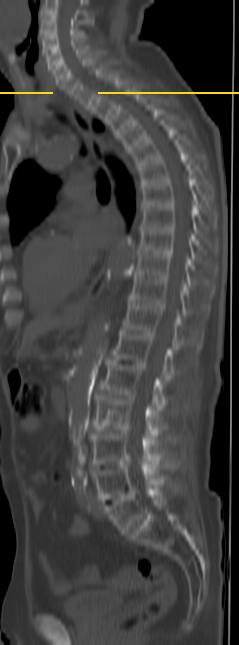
The yellow line on this side view shows where the following axial slice lies.
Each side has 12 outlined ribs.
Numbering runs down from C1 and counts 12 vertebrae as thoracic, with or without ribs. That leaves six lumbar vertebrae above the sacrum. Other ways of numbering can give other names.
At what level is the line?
The line crosses the T1 vertebral body.
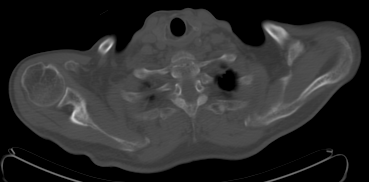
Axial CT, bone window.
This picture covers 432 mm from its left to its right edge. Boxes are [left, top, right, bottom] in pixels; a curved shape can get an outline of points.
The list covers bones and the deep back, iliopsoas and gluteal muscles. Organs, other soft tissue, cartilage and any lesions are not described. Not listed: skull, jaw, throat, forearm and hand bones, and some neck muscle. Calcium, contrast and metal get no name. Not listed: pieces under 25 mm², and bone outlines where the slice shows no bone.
Part of C7 at [172, 52, 191, 62]. T1 vertebra: [171, 62, 199, 79]. Part of T2 at outline 176,84 180,86 180,98 186,104 196,103 200,96 205,98 196,108 193,117 170,99 169,96 174,91 and [195, 80, 203, 92]. Part of T3: [207, 103, 222, 113] and [162, 108, 173, 118]. Left 1st rib: [198, 53, 235, 66]. Left 2nd rib: [239, 76, 251, 84] and [202, 73, 212, 84]. Left 3rd rib: [210, 98, 245, 110]. The right 1st rib is at [133, 65, 170, 78]. Right 2nd rib at [123, 92, 140, 101] and [157, 84, 168, 91]. Right 3rd rib: [138, 110, 158, 119]. Left clavicle at [264, 24, 287, 43]. The right clavicle is at [99, 39, 113, 53]. Right humerus at [21, 63, 65, 106]. Left scapula at outline 337,37 345,40 350,52 350,60 340,78 315,89 285,116 267,123 246,124 250,115 264,114 279,101 280,81 283,78 289,77 285,85 284,101 289,103 312,81 332,70 338,63 340,52 338,49 331,51 329,45 and [288, 40, 305, 64]. The right scapula is at outline 66,87 81,94 86,110 95,124 107,133 133,143 133,148 124,149 100,131 72,122 72,107 69,104 59,107 57,105 and [66, 61, 74, 68]. The left deep back muscles are at [197, 109, 221, 135]. Right deep back muscles: [164, 110, 188, 138].